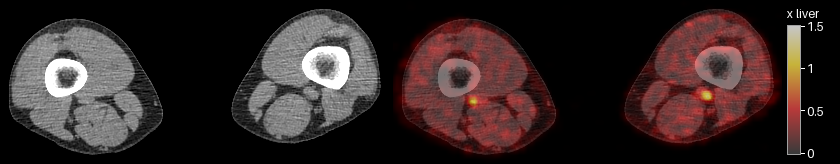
18F-FDG PET/CT, axial slice; left: CT; right: fused PET/CT.
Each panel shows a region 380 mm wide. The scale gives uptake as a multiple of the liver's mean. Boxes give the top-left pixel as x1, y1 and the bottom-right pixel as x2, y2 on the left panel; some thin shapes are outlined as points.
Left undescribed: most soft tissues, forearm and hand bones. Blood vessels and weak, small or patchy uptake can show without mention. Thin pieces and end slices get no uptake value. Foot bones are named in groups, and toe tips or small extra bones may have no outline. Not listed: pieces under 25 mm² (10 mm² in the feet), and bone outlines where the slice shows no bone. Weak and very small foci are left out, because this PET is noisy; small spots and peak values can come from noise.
Thighs.
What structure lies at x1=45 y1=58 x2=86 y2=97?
Right femur, mean uptake 0.1 times the liver's.
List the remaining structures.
Left femur: x1=302 y1=46 x2=349 y2=88; mean uptake 0.1 times the liver's